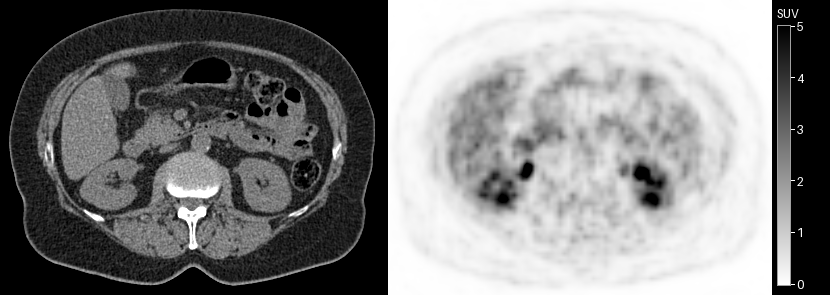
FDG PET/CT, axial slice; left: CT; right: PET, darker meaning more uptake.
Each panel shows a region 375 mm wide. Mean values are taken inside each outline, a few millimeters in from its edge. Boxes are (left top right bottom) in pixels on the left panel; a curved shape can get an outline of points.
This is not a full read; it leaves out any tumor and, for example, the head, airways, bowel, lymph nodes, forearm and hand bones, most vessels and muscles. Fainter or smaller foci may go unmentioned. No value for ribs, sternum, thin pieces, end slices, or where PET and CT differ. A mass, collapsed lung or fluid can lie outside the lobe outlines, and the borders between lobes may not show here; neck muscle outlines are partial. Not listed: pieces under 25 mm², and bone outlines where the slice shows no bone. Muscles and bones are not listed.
The slice passes through the abdomen.
| Structure | Location | Uptake |
|---|---|---|
| gallbladder | (101 73 130 109) | SUVmean about 2.1 |
| left kidney | (238 158 290 212) | SUVmean about 3.5 |
| right kidney | (80 159 137 209) | SUVmean about 3.1 |
| liver | (61 76 117 180) and (108 62 134 78) | SUVmean about 2.1 |
| pancreas | (141 113 179 144) | SUVmean about 2.5 |
| stomach | (161 58 236 94) | SUVmean about 1.2 |
| aorta | (191 135 210 152) | SUVmean about 1.4 |
| inferior vena cava | (160 144 171 152) | - |
Increased uptake in or close to the left kidney lies at (246 164 275 188) and (254 192 271 206); highest among them: peak over SUV 5, where the scale ends. On PET there is increased uptake at (103 173 109 179), (107 190 121 204) and (131 162 144 178), in or next to the right kidney (highest among them: peak over SUV 5, where the scale ends).